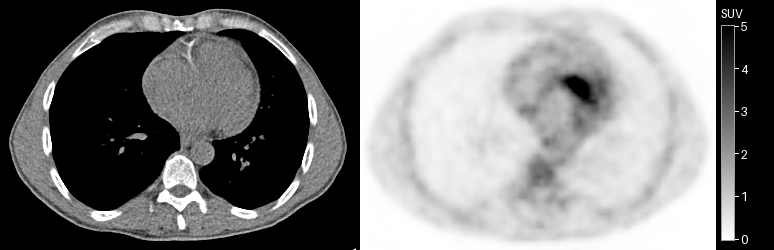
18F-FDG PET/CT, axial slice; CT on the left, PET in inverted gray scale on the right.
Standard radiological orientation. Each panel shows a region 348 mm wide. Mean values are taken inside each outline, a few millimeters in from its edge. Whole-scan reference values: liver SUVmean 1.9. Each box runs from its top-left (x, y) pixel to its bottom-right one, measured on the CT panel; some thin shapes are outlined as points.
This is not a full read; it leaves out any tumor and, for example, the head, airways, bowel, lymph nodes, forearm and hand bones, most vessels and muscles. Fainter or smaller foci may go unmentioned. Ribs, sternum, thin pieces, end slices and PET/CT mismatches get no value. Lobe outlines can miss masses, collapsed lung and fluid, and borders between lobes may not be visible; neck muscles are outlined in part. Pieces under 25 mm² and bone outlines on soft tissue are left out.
Thoracic level.
On this slice:
- Left lower lobe: (199, 119) to (308, 208); SUVmean 0.6, well below the liver
- Right lower lobe: (50, 99) to (178, 210); SUVmean 0.5, well below the liver
- Right middle lobe: (53, 31) to (180, 116); SUVmean 0.3, well below the liver
- Left upper lobe: (221, 29) to (308, 127); SUVmean 0.5, well below the liver
- Myocardium: outline (235, 71) (248, 71) (257, 83) (258, 107) (254, 119) (245, 128) (229, 133) (222, 130) (221, 122) (234, 122) (244, 115) (249, 105) (249, 92) (241, 85) (222, 87) (214, 82) (199, 82) (213, 74); SUVmean 2.8, above the liver
- Left atrium: (172, 99) to (220, 131); SUVmean 1.6, below the liver
- Right atrium: (141, 54) to (191, 111); SUVmean 1.5, below the liver
- Left ventricle: (195, 82) to (248, 121); SUVmean 3.4, above the liver
- Right ventricle: (181, 42) to (248, 82); SUVmean 1.6, below the liver
- Aorta: (190, 142) to (214, 165); SUVmean 1.9, similar to the liver
- Left deep back muscles: (186, 206) to (232, 230); SUVmean 0.8
- Right deep back muscles: (124, 203) to (175, 230); SUVmean 0.8
- Sternum: (166, 20) to (191, 30)
- Vertebrae (parts of two levels): (163, 156) to (196, 189) and (157, 191) to (205, 212) and (177, 214) to (184, 229); SUVmean 2.6
- Right ribs: (73, 38) to (98, 58) and (44, 83) to (54, 110) and (44, 128) to (51, 155) and (52, 169) to (69, 199) and (93, 211) to (120, 219)
- Left ribs: (262, 32) to (295, 64) and (309, 97) to (315, 124) and (303, 145) to (312, 173) and (273, 182) to (297, 208) and (231, 206) to (255, 218)